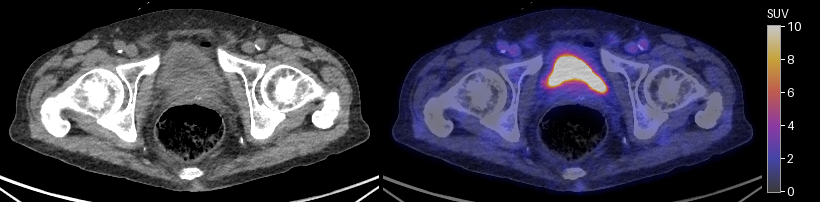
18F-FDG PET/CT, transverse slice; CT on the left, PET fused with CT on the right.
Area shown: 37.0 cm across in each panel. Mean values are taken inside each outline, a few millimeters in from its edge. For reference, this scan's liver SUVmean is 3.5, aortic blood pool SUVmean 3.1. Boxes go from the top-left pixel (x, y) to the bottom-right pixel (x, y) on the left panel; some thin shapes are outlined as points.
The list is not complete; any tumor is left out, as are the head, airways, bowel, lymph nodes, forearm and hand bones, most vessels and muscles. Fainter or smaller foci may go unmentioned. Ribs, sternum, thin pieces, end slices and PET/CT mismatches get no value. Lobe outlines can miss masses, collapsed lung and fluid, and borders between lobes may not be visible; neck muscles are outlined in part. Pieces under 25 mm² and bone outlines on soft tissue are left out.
Pelvis.
[{"structure": "bladder", "location": "(157, 44) to (225, 93)", "uptake": "peak above the display maximum of SUV 10"}, {"structure": "left femoral artery", "location": "(255, 39) to (265, 49)"}, {"structure": "right femoral artery", "location": "(114, 41) to (125, 52)"}, {"structure": "left femoral vein", "location": "(241, 42) to (255, 53)"}, {"structure": "right femoral vein", "location": "(125, 45) to (137, 56)"}, {"structure": "left gluteus maximus", "location": "outline (337, 127) (342, 129) (340, 135) (315, 150) (267, 166) (227, 174) (216, 171) (225, 162) (291, 137)", "uptake": "mean SUV 1.1"}, {"structure": "right gluteus maximus", "location": "outline (68, 137) (96, 140) (153, 164) (167, 175) (163, 178) (149, 175) (66, 149) (54, 142)", "uptake": "mean SUV 1.1"}, {"structure": "right gluteus medius", "location": "(34, 93) to (39, 105)"}, {"structure": "left iliopsoas muscle", "location": "(268, 45) to (295, 61)", "uptake": "mean SUV 1.3"}, {"structure": "right iliopsoas muscle", "location": "(85, 50) to (113, 64)", "uptake": "mean SUV 1.2"}, {"structure": "left acetabulum, superior pubic ramus and ischium", "location": "outline (218, 50) (265, 66) (254, 86) (255, 97) (259, 103) (267, 103) (284, 114) (269, 135) (263, 138) (252, 136) (244, 81) (236, 72) (221, 66)", "uptake": "mean SUV 1.3"}, {"structure": "right acetabulum, superior pubic ramus and ischium", "location": "outline (156, 56) (156, 68) (144, 75) (136, 86) (133, 109) (136, 136) (129, 142) (97, 121) (125, 108) (128, 102) (129, 90) (116, 68)", "uptake": "mean SUV 1.4"}, {"structure": "coccyx or lowest sacrum", "location": "(180, 168) to (201, 179)"}, {"structure": "left femur", "location": "(261, 65) to (339, 127)", "uptake": "mean SUV 0.7"}, {"structure": "right femur", "location": "(41, 68) to (123, 136)", "uptake": "mean SUV 0.7"}]